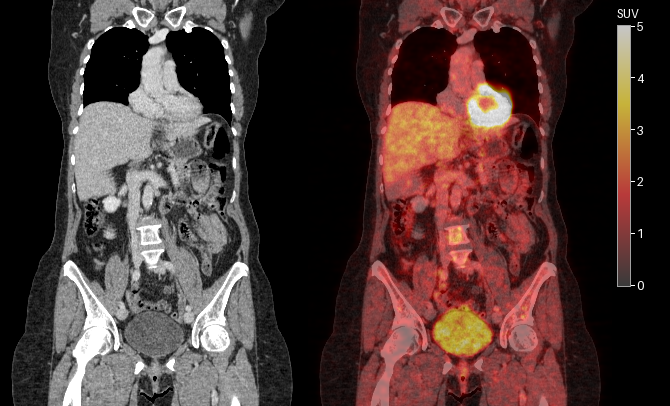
18F-FDG PET/CT, coronal slice; left: CT; right: fused PET/CT.
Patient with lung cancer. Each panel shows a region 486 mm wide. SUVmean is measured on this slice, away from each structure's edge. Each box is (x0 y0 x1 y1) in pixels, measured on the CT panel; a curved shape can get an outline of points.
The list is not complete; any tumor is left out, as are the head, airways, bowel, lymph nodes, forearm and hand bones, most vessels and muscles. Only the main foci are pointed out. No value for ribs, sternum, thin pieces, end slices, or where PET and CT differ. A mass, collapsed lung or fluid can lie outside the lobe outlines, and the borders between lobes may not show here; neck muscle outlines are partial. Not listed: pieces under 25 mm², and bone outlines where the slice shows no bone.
The plane lies in the middle of the trunk.
Anatomy and uptake:
- Urinary bladder: (125 312 183 355); peak SUV 4.4 in this picture
- Right kidney: (102 195 119 212)
- Liver: (74 108 208 200); SUVmean about 2.4
- Left lower lobe: (204 94 231 123); SUVmean about 0.6, well below the liver
- Right lower lobe: outline 102,94 106,94 107,96 116,98 122,102 111,99 100,99 88,102 84,105 84,100 93,98 94,96 101,96
- Right middle lobe: (82 66 137 102); SUVmean about 0.3, well below the liver
- Left upper lobe: (166 27 230 103); SUVmean about 0.5, well below the liver
- Right upper lobe: (86 27 147 80); SUVmean about 0.3, well below the liver
- Pancreas: (168 158 186 174); SUVmean about 1.5, below the liver
- Stomach: (161 130 201 159); SUVmean about 1.4, below the liver
- Myocardium: outline 178,93 193,94 199,99 201,110 193,119 173,121 162,116 159,103 163,104 167,111 176,117 185,118 194,113 196,108 194,101 186,95 173,95; over SUV 5, where the scale ends
- Right atrium: (128 85 156 115); SUVmean about 1.2, below the liver
- Left ventricle: (159 94 195 117); SUVmean about 3.7, above the liver
- Right ventricle: (152 105 161 117)
- Aorta: (141 46 164 95) and (142 183 152 208); SUVmean about 1.6, below the liver
- Left iliac artery: (163 260 173 272)
- Left external iliac artery: (185 305 189 310)
- Right iliac artery: (132 269 139 280) and (119 301 124 307)
- Left external iliac or femoral vein: (183 311 193 322); SUVmean about 1.2, below the liver
- Left iliac vein: (157 261 164 273)
- Right common iliac vein: (132 251 141 268); SUVmean about 1.4, below the liver
- Right external iliac vein: (116 308 127 319); SUVmean about 0.9, well below the liver
- Inferior vena cava: (126 170 139 245); SUVmean about 1.6, below the liver
- Portal and splenic vein: (167 165 177 182)
- Pulmonary artery: (161 60 177 89); SUVmean about 1.6, below the liver
- Left gluteus medius: (237 277 252 332); SUVmean about 1.1
- Right gluteus medius: (53 277 74 341); SUVmean about 0.9
- Left gluteus minimus: (226 287 240 336); SUVmean about 1.1
- Right gluteus minimus: (70 287 84 335); SUVmean about 0.8
- Left iliopsoas: outline 165,225 170,231 175,245 186,250 193,257 202,291 226,269 229,269 224,283 200,311 192,309 176,277 175,268 168,254 168,244 164,234 and (215 357 226 372); SUVmean about 1.1
- Right iliopsoas: (84 256 127 312) and (86 366 88 371); SUVmean about 1.3
- Left ilium and acetabulum: outline 236,261 244,263 247,266 247,270 246,275 239,277 229,290 222,310 224,324 209,326 203,333 201,331 197,335 198,345 195,347 192,345 192,328 195,320 223,285; SUVmean about 1.5
- Left pubic bone: (166 358 174 369)
- Right ilium and acetabulum: outline 68,260 76,265 83,281 111,316 117,333 118,346 116,349 114,348 115,340 113,337 109,337 100,330 86,330 84,323 87,312 82,292 73,279 63,274 63,265; SUVmean about 1.3
- Right inferior pubic (ischiopubic) ramus: (134 361 142 373)
- Left clavicle: (165 6 185 26); SUVmean about 0.7
- Right clavicle: (132 7 152 26); SUVmean about 1.0
- Left femur: (200 325 229 351) and (230 395 240 405); SUVmean about 0.9
- Right femur: outline 93,327 103,328 108,331 109,348 104,354 93,355 85,363 80,381 80,405 62,405 68,383 77,368 73,350 84,331; SUVmean about 0.9
- Vertebrae (parts of two levels): (137 225 160 244) and (142 250 163 267)
- Right ribs: (122 21 133 27) and (104 26 111 30) and (87 39 93 48) and (84 55 88 62) and (80 68 83 74) and (80 83 83 93) and (78 104 81 114) and (73 126 77 132) and (71 155 73 163) and (72 184 74 190)
- Left ribs: (184 21 196 32) and (204 27 211 31) and (222 40 227 48) and (225 55 229 63) and (228 69 232 75) and (230 83 234 92) and (230 103 234 112) and (232 128 235 134) and (233 158 235 167) and (230 190 234 202)
On PET there is increased uptake at (131 327 141 334), (153 340 159 346) and (165 343 171 346), in or next to the urinary bladder (highest among them: peak SUV 4.4 in this picture).